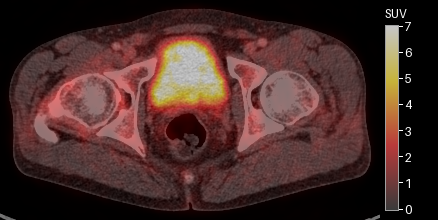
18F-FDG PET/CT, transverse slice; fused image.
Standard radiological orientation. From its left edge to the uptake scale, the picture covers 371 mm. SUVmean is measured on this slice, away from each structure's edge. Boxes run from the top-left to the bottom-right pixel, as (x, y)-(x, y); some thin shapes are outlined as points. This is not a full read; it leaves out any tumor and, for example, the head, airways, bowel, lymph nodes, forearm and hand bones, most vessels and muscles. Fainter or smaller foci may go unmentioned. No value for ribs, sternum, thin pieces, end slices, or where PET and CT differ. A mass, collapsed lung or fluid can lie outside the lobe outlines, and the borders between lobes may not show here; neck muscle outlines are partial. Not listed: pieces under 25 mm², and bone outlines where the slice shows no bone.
Pelvis.
Structures:
Urinary bladder: (148, 36)-(227, 106); peak above SUV 7, the top of the scale
Left femoral artery: (257, 37)-(267, 45)
Right femoral artery: (113, 42)-(119, 50)
Left femoral vein: (244, 42)-(256, 54)
Right femoral vein: (122, 45)-(135, 57)
Left gluteus maximus: (205, 137)-(356, 199); SUVmean 0.6
Right gluteus maximus: (23, 142)-(170, 196); SUVmean 0.6
Right gluteus medius: (19, 92)-(33, 119)
Left gluteus minimus: (324, 74)-(329, 93)
Left iliopsoas: (256, 37)-(304, 67); SUVmean 0.9
Right iliopsoas: (71, 42)-(116, 65); SUVmean 0.8
Left hip bone around the acetabulum: outline (228, 55) (266, 71) (263, 81) (250, 91) (250, 102) (283, 126) (281, 130) (259, 137) (244, 150) (237, 150) (244, 133) (244, 97) (239, 82) (228, 70); SUVmean 1.4
Right hip bone around the acetabulum: outline (153, 57) (156, 58) (155, 70) (141, 86) (136, 108) (136, 130) (143, 145) (140, 154) (115, 137) (100, 136) (97, 132) (102, 126) (97, 126) (107, 120) (110, 122) (130, 101) (130, 94) (105, 72) (121, 71); SUVmean 1.4
Coccyx or lowest sacrum: (185, 174)-(192, 182)
Left femur: (260, 70)-(318, 125); SUVmean 0.7
Right femur: (48, 72)-(120, 129) and (35, 115)-(56, 141); SUVmean 1.0